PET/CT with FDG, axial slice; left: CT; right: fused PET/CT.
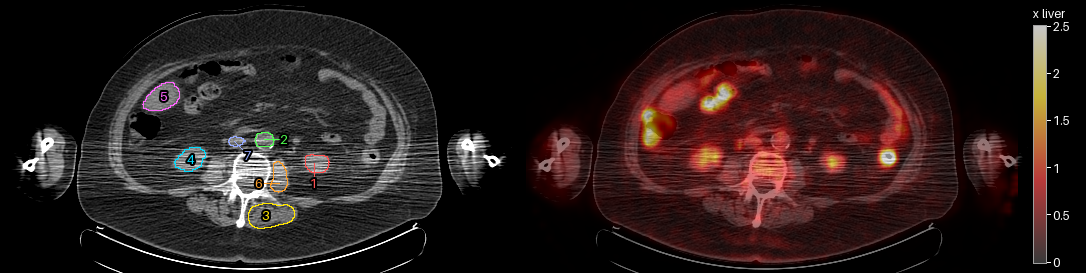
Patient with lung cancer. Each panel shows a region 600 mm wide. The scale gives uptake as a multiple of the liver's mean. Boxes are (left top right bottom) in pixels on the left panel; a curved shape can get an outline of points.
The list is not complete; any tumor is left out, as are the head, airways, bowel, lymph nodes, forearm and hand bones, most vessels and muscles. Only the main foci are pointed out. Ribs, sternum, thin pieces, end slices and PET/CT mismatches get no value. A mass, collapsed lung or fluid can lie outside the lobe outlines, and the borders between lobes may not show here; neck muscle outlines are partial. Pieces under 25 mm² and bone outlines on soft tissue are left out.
The slice passes through the abdomen.
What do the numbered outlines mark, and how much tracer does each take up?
1: left kidney, mean uptake 1.4 times the liver's
2: aorta, mean uptake 0.9 times the liver's
3: left deep back muscles, mean uptake 0.3 times the liver's
4: right kidney, mean uptake 1.4 times the liver's
5: liver, mean uptake on this slice 0.8 times the whole liver's mean
6: left psoas, mean uptake 0.4 times the liver's
7: inferior vena cava
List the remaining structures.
Right deep back muscles: (188 195 237 224); mean uptake 0.3 times the liver's
Right psoas: (203 156 227 183); mean uptake 0.5 times the liver's
Vertebra: outline 245,151 262,156 268,163 269,173 264,188 275,200 260,195 249,198 243,212 243,224 239,227 237,221 241,214 240,196 205,189 226,182 233,174 235,159; mean uptake 1.1 times the liver's
There is also increased uptake at (365 151 378 164) and (129 127 136 143) (highest among them: peak above 2.5 times the liver's mean, the top of the scale), outside the named organs. Uptake is also increased at (188 87 213 108) and (127 110 136 123) (highest among them: peak above 2.5 times the liver's mean, the top of the scale).